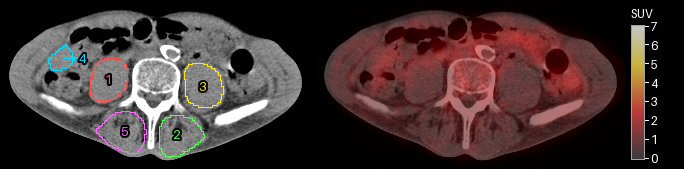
FDG PET/CT, axial view; CT on the left, PET fused with CT on the right.
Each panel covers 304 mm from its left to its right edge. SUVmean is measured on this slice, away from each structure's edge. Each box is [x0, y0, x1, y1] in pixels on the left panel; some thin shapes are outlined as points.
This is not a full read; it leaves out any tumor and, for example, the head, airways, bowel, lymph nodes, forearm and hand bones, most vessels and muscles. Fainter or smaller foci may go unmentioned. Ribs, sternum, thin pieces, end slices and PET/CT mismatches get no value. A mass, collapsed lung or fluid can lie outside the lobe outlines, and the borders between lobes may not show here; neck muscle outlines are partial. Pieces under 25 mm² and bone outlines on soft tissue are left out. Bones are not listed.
Lower abdomen, at the iliac crests.
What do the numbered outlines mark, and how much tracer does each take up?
1: right psoas, SUVmean 1.0
2: left deep back muscles, SUVmean 0.7
3: left psoas, SUVmean 0.8
4: liver
5: right deep back muscles, SUVmean 0.7